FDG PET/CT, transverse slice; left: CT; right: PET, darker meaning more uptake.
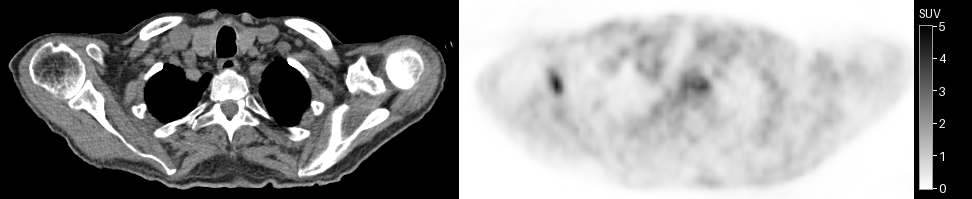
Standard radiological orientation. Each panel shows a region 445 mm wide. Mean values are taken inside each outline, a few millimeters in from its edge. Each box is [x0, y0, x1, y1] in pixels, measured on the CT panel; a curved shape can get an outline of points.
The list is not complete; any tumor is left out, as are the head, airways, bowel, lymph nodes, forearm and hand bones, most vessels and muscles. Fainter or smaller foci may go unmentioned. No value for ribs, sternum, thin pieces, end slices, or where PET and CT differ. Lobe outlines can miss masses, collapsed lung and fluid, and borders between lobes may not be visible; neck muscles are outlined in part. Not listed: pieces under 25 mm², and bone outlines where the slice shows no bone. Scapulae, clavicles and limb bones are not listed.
The slice passes through the thoracic inlet.
Upper lobe of the left lung [261, 60, 308, 125]: mean SUV 0.5. Upper lobe of the right lung [146, 66, 210, 120]: mean SUV 0.5. The left paraspinal muscles are at [235, 126, 266, 150], mean SUV 0.8. The right paraspinal muscles are at [192, 124, 225, 150], mean SUV 1.1. Vertebrae (parts of two levels), [211, 71, 246, 99] and outline 241,100 245,110 259,120 257,125 241,123 231,137 219,122 207,123 197,130 192,128 195,120 210,112 215,104 230,121 238,113 238,101, mean SUV 2.3. Right ribs at [144, 63, 162, 79] and [134, 104, 145, 117] and outline 202,105 205,105 204,108 191,122 180,123 173,133 166,136 155,134 167,123 180,120. Left ribs: [287, 59, 308, 77] and [246, 96, 267, 117] and [311, 101, 322, 114] and [289, 128, 309, 140].
A focus of increased uptake lies at the level of the lower neck or upper chest, 13 cm right of the midline, at [94, 78, 101, 90]; SUV up to 4.6 here.